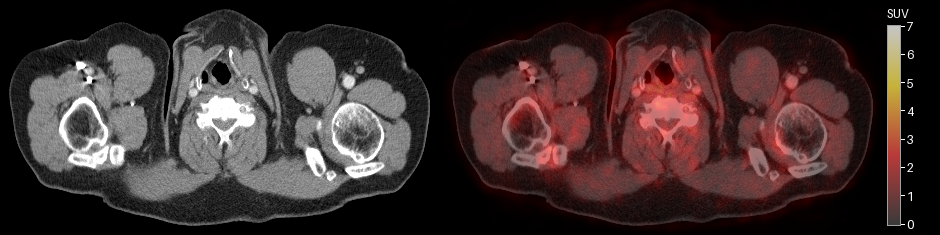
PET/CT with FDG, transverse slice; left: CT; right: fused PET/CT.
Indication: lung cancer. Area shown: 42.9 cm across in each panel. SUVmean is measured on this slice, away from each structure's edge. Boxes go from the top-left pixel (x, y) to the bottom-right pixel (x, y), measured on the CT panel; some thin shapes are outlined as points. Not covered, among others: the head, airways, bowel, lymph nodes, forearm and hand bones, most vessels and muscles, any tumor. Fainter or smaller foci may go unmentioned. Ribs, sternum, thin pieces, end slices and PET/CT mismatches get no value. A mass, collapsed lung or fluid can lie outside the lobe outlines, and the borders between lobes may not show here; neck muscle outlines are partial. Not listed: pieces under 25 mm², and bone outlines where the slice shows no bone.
Level of the middle cervical spine.
| Structure | Location | Uptake |
|---|---|---|
| left clavicle | (305, 148) to (334, 179) | mean SUV 0.7 |
| right clavicle | (109, 146) to (124, 163) | - |
| left humerus | (331, 103) to (383, 163) | mean SUV 0.8 |
| right humerus | (59, 97) to (107, 156) | mean SUV 1.1 |
| left scapula | (346, 162) to (383, 177) | mean SUV 0.7 |
| right scapula | (68, 144) to (109, 167) | mean SUV 1.4 |
| cervical vertebra | (197, 96) to (253, 144) | mean SUV 2.1 |